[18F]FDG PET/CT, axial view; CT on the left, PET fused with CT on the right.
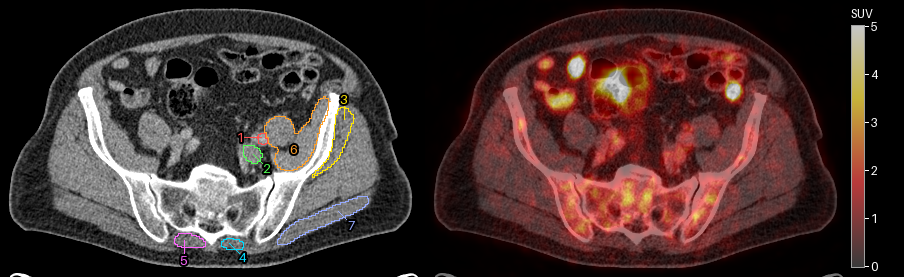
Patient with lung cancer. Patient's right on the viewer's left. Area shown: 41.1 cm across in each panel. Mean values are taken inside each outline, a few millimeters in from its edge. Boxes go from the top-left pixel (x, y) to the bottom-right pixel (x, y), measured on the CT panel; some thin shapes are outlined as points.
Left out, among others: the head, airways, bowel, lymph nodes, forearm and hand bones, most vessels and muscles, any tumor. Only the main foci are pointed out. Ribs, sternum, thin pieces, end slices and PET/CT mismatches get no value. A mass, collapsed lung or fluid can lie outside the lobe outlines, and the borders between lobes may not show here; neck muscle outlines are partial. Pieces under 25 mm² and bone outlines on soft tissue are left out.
Pelvis.
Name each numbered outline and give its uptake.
1: left iliac artery
2: left iliac vein, SUVmean 1.9
3: left gluteus minimus, SUVmean 0.8
4: left deep back muscles
5: right deep back muscles, SUVmean 0.8
6: left iliopsoas, SUVmean 0.8
7: left gluteus maximus, SUVmean 0.6
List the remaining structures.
Right iliac artery: (181, 128) to (191, 138)
Right iliac vein: (171, 134) to (183, 150)
Right gluteus maximus: outline (54, 190) (73, 194) (130, 221) (142, 231) (147, 243) (137, 243) (67, 214) (55, 206) (52, 200); SUVmean 0.6
Left gluteus medius: outline (355, 118) (364, 122) (367, 130) (373, 156) (373, 177) (359, 189) (295, 214) (298, 199) (345, 153); SUVmean 0.6
Right gluteus medius: (49, 118) to (128, 209); SUVmean 0.6
Right gluteus minimus: outline (75, 105) (82, 111) (86, 137) (103, 166) (87, 157) (78, 143) (72, 126) (72, 108); SUVmean 0.7
Right iliacus: (100, 107) to (154, 170); SUVmean 0.6
Right psoas: (138, 114) to (170, 150); SUVmean 0.7
Left ilium: outline (331, 93) (340, 96) (340, 100) (334, 114) (330, 152) (300, 185) (290, 214) (276, 234) (258, 243) (255, 235) (274, 189) (275, 173) (297, 170) (314, 153) (321, 125) (328, 115); SUVmean 1.8
Right ilium: outline (86, 87) (91, 88) (105, 146) (121, 165) (150, 176) (148, 187) (160, 223) (167, 230) (167, 237) (162, 241) (152, 238) (140, 226) (123, 178) (92, 146) (86, 111) (78, 95) (78, 91); SUVmean 1.7
Sacrum: (151, 165) to (271, 244); SUVmean 1.8
Further areas of uptake in the abdomen or pelvis: (176, 70) to (204, 102), (143, 57) to (158, 77), (301, 83) to (315, 99) and (128, 95) to (144, 104); brightest of these: peak above SUV 5, the top of the scale.